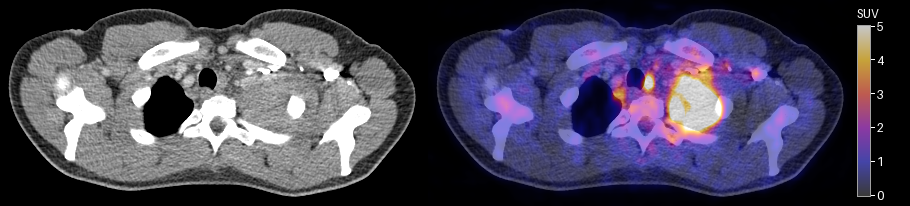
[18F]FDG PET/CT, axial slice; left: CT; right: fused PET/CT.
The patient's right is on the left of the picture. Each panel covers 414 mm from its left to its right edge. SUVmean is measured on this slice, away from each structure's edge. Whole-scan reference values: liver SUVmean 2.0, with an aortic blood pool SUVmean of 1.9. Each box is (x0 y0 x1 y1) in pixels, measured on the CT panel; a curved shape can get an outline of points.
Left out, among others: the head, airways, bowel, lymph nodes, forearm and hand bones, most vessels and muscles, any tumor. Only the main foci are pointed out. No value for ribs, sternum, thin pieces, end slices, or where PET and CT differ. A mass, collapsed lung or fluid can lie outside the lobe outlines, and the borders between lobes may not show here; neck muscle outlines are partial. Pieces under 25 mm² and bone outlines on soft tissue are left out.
Lower neck and top of the chest.
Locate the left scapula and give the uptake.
At (323 105 370 174); SUVmean 1.1.
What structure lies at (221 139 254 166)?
Left deep back muscles, SUVmean 1.0.
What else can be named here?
Vertebrae (parts of two levels): (201 95 235 117) and outline 204,116 211,118 207,126 213,135 220,136 232,121 238,129 246,130 252,136 252,142 247,145 227,132 215,149 212,141 204,135 185,137 185,130 200,124; SUVmean 2.2
Right ribs: (133 89 149 106) and (179 110 200 131) and (131 130 154 143)
Right scapula: (56 85 105 160); SUVmean 1.5
Right upper lobe: (145 76 192 134); SUVmean 0.4, well below the liver
Right clavicle: (138 41 198 70); SUVmean 1.3
Left clavicle: (237 38 286 67); SUVmean 1.8
Right deep back muscles: (175 138 211 165); SUVmean 0.9
Right humerus: (55 76 71 92)
Left ribs: (288 96 303 117) and outline 238,118 265,132 286,136 286,140 275,143 255,137 237,121
Increased uptake in the chest, left of the midline, next to a left rib covers (238 66 293 134) (peak above SUV 5, the top of the scale). There is a focus of increased uptake in the lower neck or upper chest, near the midline, next to the spine (peak above SUV 5, the top of the scale), at (214 72 226 93). Focal uptake in the chest, right of the midline, next to the right upper lobe, at (185 87 196 105): peak SUV 4.0 in this picture.